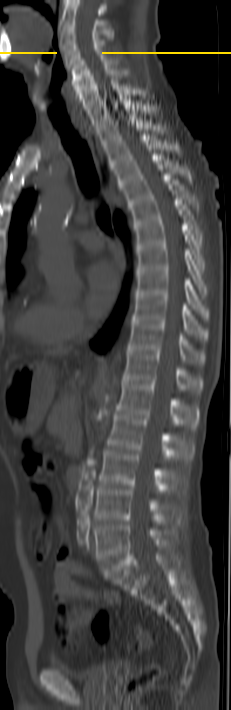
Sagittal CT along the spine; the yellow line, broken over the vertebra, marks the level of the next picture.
The slice is at C4.
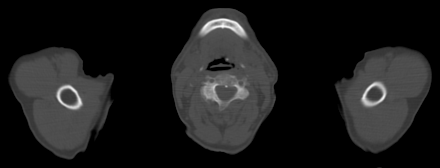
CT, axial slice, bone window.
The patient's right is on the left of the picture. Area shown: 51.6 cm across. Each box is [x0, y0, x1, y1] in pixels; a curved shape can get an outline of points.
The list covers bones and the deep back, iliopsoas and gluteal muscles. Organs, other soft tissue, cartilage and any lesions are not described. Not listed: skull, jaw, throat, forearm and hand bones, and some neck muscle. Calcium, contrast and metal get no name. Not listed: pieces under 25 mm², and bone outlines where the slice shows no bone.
Labeled structures:
C4 vertebra: [200, 74, 248, 110]
Left humerus: [361, 80, 387, 106]
Right humerus: [55, 83, 82, 109]